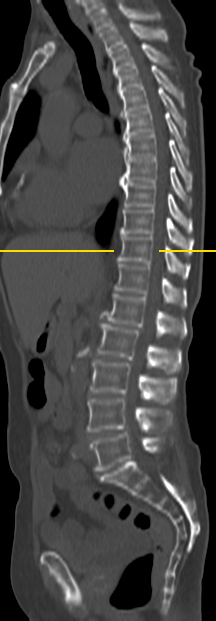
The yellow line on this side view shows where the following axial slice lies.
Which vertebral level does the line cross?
The line runs through the body of T11.
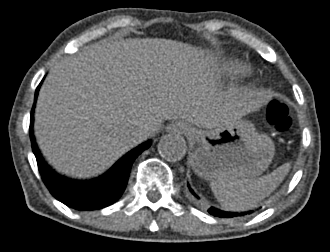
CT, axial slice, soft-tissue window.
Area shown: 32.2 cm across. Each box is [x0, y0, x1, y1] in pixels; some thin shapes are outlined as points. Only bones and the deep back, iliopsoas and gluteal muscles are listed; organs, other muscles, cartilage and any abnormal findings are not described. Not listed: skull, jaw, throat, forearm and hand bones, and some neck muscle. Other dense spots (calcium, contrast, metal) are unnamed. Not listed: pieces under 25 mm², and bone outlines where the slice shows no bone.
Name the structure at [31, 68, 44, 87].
Right rib 7.
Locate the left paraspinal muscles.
At [158, 211, 209, 233].
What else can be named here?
Part of T10: [150, 222, 157, 230]
Right rib 11: [100, 201, 123, 214]
Right rib 6: [65, 43, 72, 52]
Right paraspinal muscles: [104, 210, 149, 227]
Left rib 8: [303, 128, 309, 146]
Right rib 9: [28, 152, 38, 176]
Left rib 9: [289, 170, 302, 192]
T11: [124, 159, 181, 215]
Left rib 6: [261, 52, 274, 59]
Left rib 7: [293, 83, 302, 102]
Left rib 10: [247, 208, 273, 224]
Right rib 8: [22, 113, 29, 132]
Left rib 11: [191, 209, 216, 223]
Right rib 10: [53, 200, 78, 218]